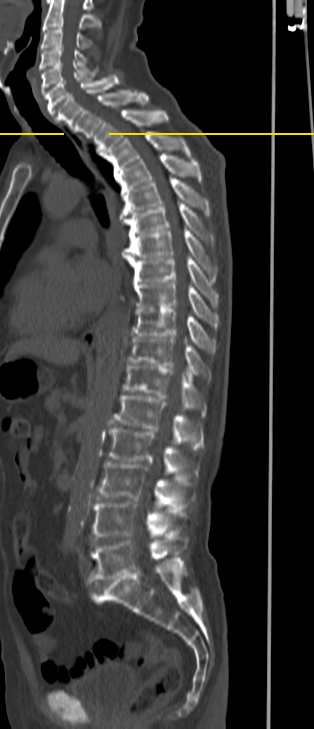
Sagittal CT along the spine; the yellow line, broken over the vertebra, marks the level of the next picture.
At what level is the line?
Level: T2.
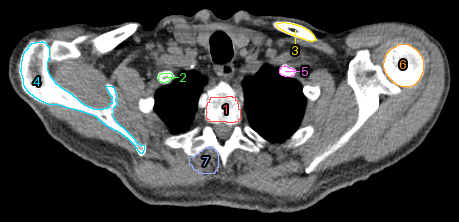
CT, axial slice, soft-tissue window.
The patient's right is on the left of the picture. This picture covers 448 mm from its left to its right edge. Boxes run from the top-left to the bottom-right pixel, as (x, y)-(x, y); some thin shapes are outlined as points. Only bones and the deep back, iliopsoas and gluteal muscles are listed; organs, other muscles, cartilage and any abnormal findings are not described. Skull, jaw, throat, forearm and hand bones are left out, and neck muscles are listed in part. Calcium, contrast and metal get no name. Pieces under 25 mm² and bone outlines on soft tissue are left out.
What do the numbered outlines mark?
1: T2 vertebra
2: right 1st rib
3: left clavicle
4: right scapula
5: left 1st rib
6: left humerus
7: right deep back muscles
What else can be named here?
Part of T1: (207, 82)-(232, 95)
Part of T3: outline (207, 126) (222, 148) (226, 147) (235, 128) (240, 128) (241, 135) (254, 143) (258, 150) (250, 152) (246, 148) (232, 148) (225, 162) (212, 144) (189, 155) (187, 146) (196, 137) (203, 136)
Left 2nd rib: (302, 86)-(318, 99)
Left 3rd rib: (286, 126)-(312, 145) and (244, 127)-(264, 143)
Right 2nd rib: (139, 99)-(154, 112) and (199, 94)-(206, 106)
Right 3rd rib: (167, 131)-(195, 147)
Right clavicle: (50, 25)-(135, 61)
Left scapula: outline (361, 51) (368, 53) (370, 62) (380, 66) (399, 91) (381, 94) (379, 107) (341, 146) (307, 171) (315, 157) (328, 145) (333, 145) (356, 121) (357, 108) (354, 91) (348, 83) (348, 71) (350, 63)
Left deep back muscles: (230, 149)-(261, 176)